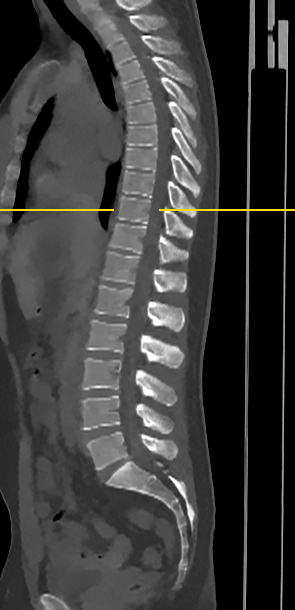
The yellow line on this side view shows where the following axial slice lies.
The line runs through the body of T10.
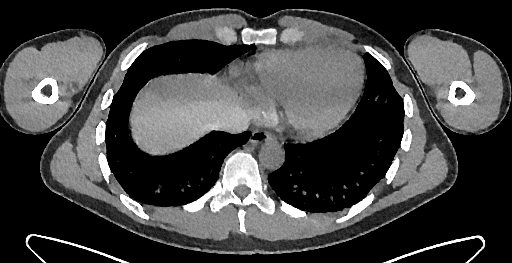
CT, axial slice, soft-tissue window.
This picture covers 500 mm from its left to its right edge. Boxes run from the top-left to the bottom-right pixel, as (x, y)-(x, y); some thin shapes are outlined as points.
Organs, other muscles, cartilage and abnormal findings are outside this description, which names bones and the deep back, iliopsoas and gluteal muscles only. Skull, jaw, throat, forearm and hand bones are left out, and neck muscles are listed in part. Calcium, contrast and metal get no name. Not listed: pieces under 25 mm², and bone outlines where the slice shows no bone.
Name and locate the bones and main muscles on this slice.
Part of T9 at (239, 213)-(244, 231). T10 vertebra at (210, 153)-(274, 215). The left 5th rib is at (365, 46)-(390, 68). The left 6th rib is at (405, 95)-(411, 116). Left 7th rib at (401, 129)-(410, 150). The left 8th rib is at (386, 158)-(397, 183). The left 9th rib is at (337, 194)-(373, 222). The left 10th rib is at (280, 201)-(305, 216). Right 5th rib at (121, 43)-(145, 70). The right 6th rib is at (101, 89)-(113, 108). Right 7th rib: (97, 121)-(103, 143). The right 8th rib is at (100, 154)-(110, 182). The right 9th rib is at (121, 195)-(148, 219). The right 10th rib is at outline (218, 183) (221, 186) (220, 191) (207, 200) (202, 207) (197, 210) (184, 209) (184, 206) (209, 193). Sternum at (242, 29)-(275, 43). Left humerus: (448, 80)-(475, 104). Right humerus: (32, 77)-(57, 102). Left deep back muscles at (246, 209)-(313, 237). Right deep back muscles: (180, 208)-(237, 236).